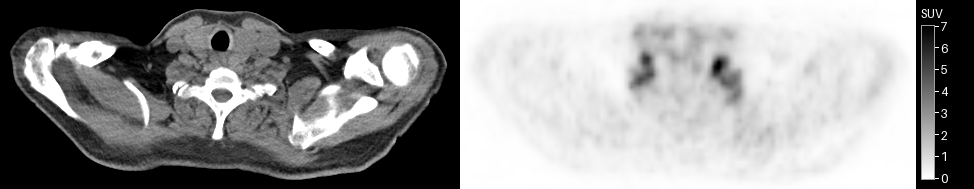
PET/CT with FDG, transverse slice; CT on the left, PET in inverted gray scale on the right.
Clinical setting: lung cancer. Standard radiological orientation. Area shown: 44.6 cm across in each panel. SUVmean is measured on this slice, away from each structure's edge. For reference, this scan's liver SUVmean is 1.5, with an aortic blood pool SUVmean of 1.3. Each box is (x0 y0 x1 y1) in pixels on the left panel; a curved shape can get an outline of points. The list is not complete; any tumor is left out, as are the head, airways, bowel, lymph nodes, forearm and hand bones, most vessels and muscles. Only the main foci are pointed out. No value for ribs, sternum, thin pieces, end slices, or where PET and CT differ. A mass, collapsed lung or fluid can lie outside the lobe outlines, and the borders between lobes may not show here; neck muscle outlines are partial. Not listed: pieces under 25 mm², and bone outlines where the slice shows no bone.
The slice passes through the thoracic inlet.
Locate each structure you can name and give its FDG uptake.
Left thyroid lobe at (230 42 243 63). Right thyroid lobe at (188 37 205 49). Left deep back muscles, (226 106 258 137), SUVmean 1.2. Right deep back muscles, (182 103 212 131), SUVmean 1.0. Left clavicle: (310 40 335 56). The right clavicle is at (55 42 114 66), SUVmean 0.5. Left humerus (382 45 418 86): SUVmean 0.5. Left scapula (290 88 378 147) and (345 48 383 86): SUVmean 0.9. Right scapula, outline 44,39 49,40 54,48 50,73 74,115 38,90 26,74 29,52 and (124 80 139 102), SUVmean 0.4. The vertebrae (parts of two levels) are at (210 68 236 79) and outline 208,78 218,84 210,91 217,103 225,103 233,97 233,92 225,86 234,81 239,81 240,89 261,94 258,99 237,103 227,112 221,124 221,137 214,137 217,114 210,104 198,96 183,97 179,94 185,84 204,86, SUVmean 1.3. Right rib at (173 83 181 91). Left rib at (255 84 275 94).
Focal uptake in the lower neck, left of the midline, next to a left rib, at (249 54 281 103): peak above SUV 7, the top of the scale. There is a focus of increased uptake in the lower neck, right of the midline, next to the spine (peak SUV 5.7 in this picture), at (170 49 195 89). There is a focus of increased uptake in the lower neck, near the midline (peak SUV 2.8 in this picture), at (212 53 218 60). A focus of increased uptake lies in the lower neck, near the midline, next to the right thyroid lobe, at (202 32 209 38); peak SUV 2.7 in this picture.